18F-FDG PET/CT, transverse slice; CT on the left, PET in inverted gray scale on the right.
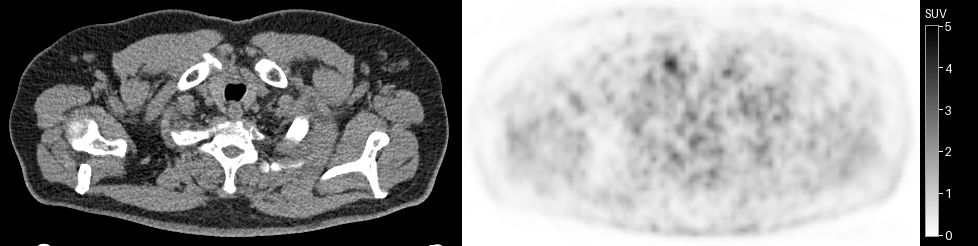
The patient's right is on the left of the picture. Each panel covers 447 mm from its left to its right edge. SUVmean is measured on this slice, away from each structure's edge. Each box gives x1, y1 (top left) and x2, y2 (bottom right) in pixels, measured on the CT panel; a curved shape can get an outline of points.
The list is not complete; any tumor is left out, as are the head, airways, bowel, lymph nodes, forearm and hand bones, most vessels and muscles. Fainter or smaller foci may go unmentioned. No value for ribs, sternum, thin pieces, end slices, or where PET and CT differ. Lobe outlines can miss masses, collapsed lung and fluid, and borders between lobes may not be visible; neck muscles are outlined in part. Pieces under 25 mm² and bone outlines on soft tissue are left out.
Lower neck and top of the chest.
| Structure | Location | Uptake |
|---|---|---|
| left thyroid lobe | x1=233 y1=75 x2=257 y2=108 | - |
| right thyroid lobe | x1=210 y1=77 x2=232 y2=106 | SUVmean 1.6 |
| left deep back muscles | x1=237 y1=166 x2=268 y2=192 | SUVmean 1.6 |
| right deep back muscles | x1=192 y1=158 x2=223 y2=188 | SUVmean 1.2 |
| left clavicle | x1=255 y1=59 x2=286 y2=86 | SUVmean 1.8 |
| right clavicle | x1=179 y1=54 x2=221 y2=88 | SUVmean 1.6 |
| left scapula | outline 376,131 389,137 374,158 378,187 384,196 376,197 367,178 359,172 322,179 331,169 357,160 368,138 | SUVmean 1.1 |
| right scapula | x1=69 y1=118 x2=125 y2=159 and x1=76 y1=161 x2=91 y2=193 | SUVmean 1.0 |
| vertebrae (parts of three levels) | x1=218 y1=123 x2=228 y2=128 and outline 235,127 248,133 256,158 234,170 234,191 229,192 224,189 226,170 223,164 213,154 200,151 198,147 211,143 217,135 228,135 and x1=261 y1=163 x2=268 y2=171 | SUVmean 1.3 |
| right rib | x1=174 y1=130 x2=211 y2=145 | - |
| left ribs | x1=287 y1=119 x2=306 y2=142 and x1=271 y1=162 x2=283 y2=170 | - |